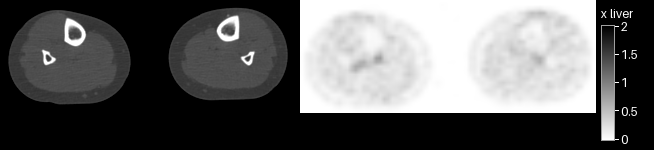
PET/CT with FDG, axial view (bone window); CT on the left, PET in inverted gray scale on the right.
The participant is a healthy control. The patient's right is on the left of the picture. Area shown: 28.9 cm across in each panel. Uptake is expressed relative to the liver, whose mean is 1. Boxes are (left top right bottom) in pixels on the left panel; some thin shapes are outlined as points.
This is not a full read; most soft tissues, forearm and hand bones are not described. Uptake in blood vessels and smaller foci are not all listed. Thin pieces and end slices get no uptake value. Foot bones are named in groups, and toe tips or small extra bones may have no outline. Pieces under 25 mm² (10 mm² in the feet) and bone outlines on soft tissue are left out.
Lower legs.
| Structure | Location | Uptake |
|---|---|---|
| left fibula | (241 51 254 65) | - |
| right fibula | (42 49 55 65) | - |
| left tibia | (216 15 239 42) | mean uptake 0.1 times the liver's |
| right tibia | (63 18 86 47) | mean uptake 0.1 times the liver's |